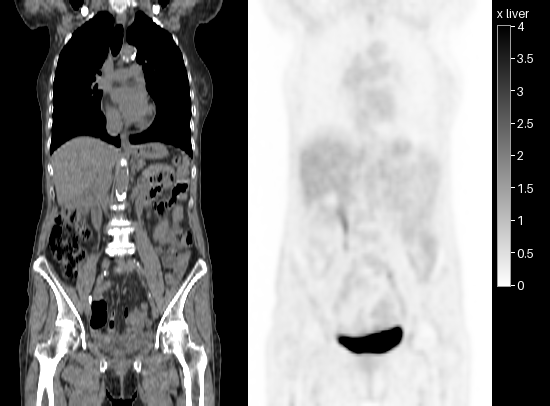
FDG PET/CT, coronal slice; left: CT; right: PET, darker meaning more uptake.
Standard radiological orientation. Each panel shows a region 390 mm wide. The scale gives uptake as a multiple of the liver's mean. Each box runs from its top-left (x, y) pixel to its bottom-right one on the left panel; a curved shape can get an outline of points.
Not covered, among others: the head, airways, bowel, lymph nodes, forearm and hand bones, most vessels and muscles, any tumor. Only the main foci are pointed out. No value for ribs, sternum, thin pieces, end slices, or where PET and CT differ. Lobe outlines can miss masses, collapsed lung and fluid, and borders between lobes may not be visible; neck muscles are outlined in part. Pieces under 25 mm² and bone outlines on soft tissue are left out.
The plane lies in the middle of the trunk.
Anatomy and uptake:
Left adrenal gland: (133, 166) to (134, 174)
Urinary bladder: (96, 334) to (150, 352); peak over 4 x liver, where the scale ends
Liver: (51, 137) to (106, 205) and (108, 147) to (117, 165); mean uptake on this slice 1.0 times the whole liver's mean
Left lower lobe: (130, 100) to (191, 155); mean uptake 0.2 times the liver's
Right lower lobe: (51, 100) to (119, 152); mean uptake 0.3 times the liver's
Right middle lobe: (53, 75) to (101, 108); mean uptake 0.2 times the liver's
Left upper lobe: (127, 12) to (190, 108); mean uptake 0.2 times the liver's
Right upper lobe: (55, 12) to (113, 80); mean uptake 0.2 times the liver's
Pancreas: (137, 159) to (144, 168)
Spleen: (183, 156) to (188, 168)
Stomach: (130, 144) to (167, 158); mean uptake 0.8 times the liver's
Myocardium: (136, 103) to (155, 130)
Left atrium: (111, 84) to (146, 121); mean uptake 0.8 times the liver's
Right atrium: (104, 103) to (119, 124); mean uptake 0.7 times the liver's
Left ventricle: (138, 106) to (147, 121)
Aorta: (115, 159) to (129, 196) and (121, 47) to (134, 58); mean uptake 0.8 times the liver's
Left iliac artery: outline (129, 259) (135, 259) (138, 262) (142, 269) (144, 280) (151, 287) (150, 296) (154, 303) (153, 308) (148, 297) (145, 296) (145, 287) (138, 280) (138, 272) (135, 268) (132, 268)
Right iliac artery: (97, 272) to (105, 283) and (88, 297) to (91, 302)
Left iliac vein: (116, 259) to (131, 271)
Left external iliac vein: (152, 306) to (157, 318)
Right common iliac vein: (101, 256) to (109, 271)
Right external iliac vein: (84, 303) to (90, 314)
Inferior vena cava: (97, 147) to (111, 211) and (106, 119) to (122, 136); mean uptake 0.8 times the liver's
Pulmonary artery: (111, 66) to (140, 80); mean uptake 0.7 times the liver's
Left gluteus medius: (195, 278) to (209, 339); mean uptake 0.3 times the liver's
Right gluteus medius: (29, 275) to (47, 339); mean uptake 0.3 times the liver's
Left gluteus minimus: (184, 287) to (199, 339); mean uptake 0.3 times the liver's
Right gluteus minimus: outline (48, 284) (54, 290) (57, 308) (52, 327) (49, 328) (44, 336) (40, 336) (45, 327) (50, 308); mean uptake 0.4 times the liver's
Left iliopsoas: outline (138, 228) (142, 228) (143, 233) (146, 234) (146, 239) (156, 256) (163, 289) (169, 290) (170, 287) (180, 287) (176, 296) (170, 300) (163, 311) (160, 311) (156, 305) (144, 277) (138, 249); mean uptake 0.3 times the liver's
Right iliopsoas: (59, 253) to (96, 311); mean uptake 0.4 times the liver's
Left ilium and acetabulum: outline (196, 262) (204, 262) (206, 271) (187, 290) (181, 309) (187, 330) (178, 330) (177, 327) (174, 327) (168, 333) (163, 333) (157, 349) (155, 349) (158, 325) (163, 318) (164, 312) (170, 305) (171, 300) (177, 296) (185, 281) (190, 280) (191, 272) (195, 268); mean uptake 0.3 times the liver's
Left inferior pubic (ischiopubic) ramus: (133, 359) to (140, 371)
Right ilium and acetabulum: outline (40, 256) (43, 256) (47, 262) (47, 268) (55, 280) (58, 281) (63, 293) (66, 294) (79, 315) (83, 325) (85, 349) (83, 349) (81, 340) (72, 330) (69, 330) (68, 327) (58, 327) (56, 324) (59, 309) (53, 287) (34, 268) (34, 262); mean uptake 0.4 times the liver's
Right inferior pubic (ischiopubic) ramus: (100, 359) to (106, 371)
Left clavicle: (153, 6) to (158, 15)
Right clavicle: (81, 9) to (87, 15)
Left femur: (163, 328) to (206, 405); mean uptake 0.3 times the liver's
Right femur: (35, 325) to (78, 405); mean uptake 0.3 times the liver's
Vertebrae (parts of four levels): (110, 0) to (127, 11) and (113, 206) to (116, 208) and (119, 206) to (122, 208) and (111, 219) to (129, 224) and (108, 228) to (132, 246) and (106, 250) to (133, 255); mean uptake 0.5 times the liver's
Right ribs: (64, 34) to (70, 43) and (54, 56) to (57, 65) and (51, 75) to (53, 83) and (50, 91) to (52, 99) and (50, 106) to (52, 111) and (48, 119) to (51, 127) and (48, 137) to (50, 149) and (48, 166) to (52, 174) and (50, 187) to (53, 196)
Left ribs: (153, 19) to (162, 27) and (173, 37) to (177, 43) and (183, 56) to (187, 65) and (188, 75) to (190, 80) and (191, 91) to (192, 99) and (191, 106) to (195, 115) and (191, 122) to (193, 130) and (191, 141) to (194, 149) and (192, 166) to (195, 177)
Increased uptake in or close to the urinary bladder lies at (89, 325) to (154, 352); peak over 4 x liver, where the scale ends.